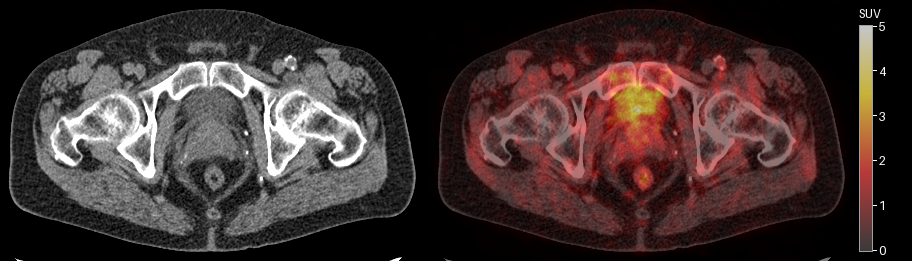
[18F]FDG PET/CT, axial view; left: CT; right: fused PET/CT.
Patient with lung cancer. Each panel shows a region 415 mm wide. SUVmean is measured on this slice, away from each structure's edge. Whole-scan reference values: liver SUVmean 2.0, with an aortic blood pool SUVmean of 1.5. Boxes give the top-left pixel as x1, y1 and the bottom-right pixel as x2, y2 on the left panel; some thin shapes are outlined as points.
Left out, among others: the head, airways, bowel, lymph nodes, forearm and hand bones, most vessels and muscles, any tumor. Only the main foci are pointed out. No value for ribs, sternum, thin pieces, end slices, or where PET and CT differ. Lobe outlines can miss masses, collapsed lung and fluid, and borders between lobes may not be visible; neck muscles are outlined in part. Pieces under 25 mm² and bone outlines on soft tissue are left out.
Pelvis.
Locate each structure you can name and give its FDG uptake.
| Structure | Location | Uptake |
|---|---|---|
| urinary bladder | x1=186 y1=91 x2=232 y2=116 | peak SUV 4.6 in this picture |
| left femoral artery | x1=284 y1=56 x2=297 y2=69 | - |
| right femoral artery | x1=123 y1=63 x2=132 y2=74 | - |
| left femoral vein | x1=272 y1=59 x2=285 y2=74 | - |
| right femoral vein | x1=133 y1=64 x2=145 y2=77 | - |
| left gluteus maximus | outline 373,155 382,159 383,174 379,183 369,191 290,215 263,228 245,232 230,229 230,221 238,210 284,184 306,176 343,172 359,166 | SUVmean 0.5 |
| right gluteus maximus | x1=46 y1=163 x2=188 y2=232 | SUVmean 0.6 |
| left iliopsoas | x1=298 y1=64 x2=339 y2=106 | SUVmean 0.9 |
| right iliopsoas | x1=86 y1=66 x2=120 y2=92 | SUVmean 1.1 |
| left acetabulum, ischium and pubic bone | outline 220,61 237,64 244,73 272,89 274,100 269,115 272,118 275,115 287,129 305,139 279,175 267,171 263,92 252,86 240,97 228,89 210,85 210,67 | SUVmean 1.0 |
| right acetabulum, ischium and pubic bone | outline 195,61 205,64 205,85 190,89 177,100 164,94 155,101 152,149 155,171 147,179 118,151 118,146 149,120 140,93 162,83 181,64 | SUVmean 1.2 |
| left femur | x1=275 y1=90 x2=366 y2=166 | SUVmean 0.6 |
| right femur | x1=50 y1=93 x2=139 y2=165 | SUVmean 0.5 |
Increased uptake in or close to the urinary bladder lies at x1=203 y1=106 x2=210 y2=112; peak SUV 4.6 in this picture.